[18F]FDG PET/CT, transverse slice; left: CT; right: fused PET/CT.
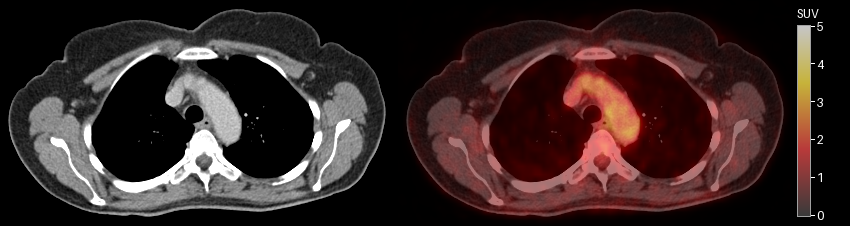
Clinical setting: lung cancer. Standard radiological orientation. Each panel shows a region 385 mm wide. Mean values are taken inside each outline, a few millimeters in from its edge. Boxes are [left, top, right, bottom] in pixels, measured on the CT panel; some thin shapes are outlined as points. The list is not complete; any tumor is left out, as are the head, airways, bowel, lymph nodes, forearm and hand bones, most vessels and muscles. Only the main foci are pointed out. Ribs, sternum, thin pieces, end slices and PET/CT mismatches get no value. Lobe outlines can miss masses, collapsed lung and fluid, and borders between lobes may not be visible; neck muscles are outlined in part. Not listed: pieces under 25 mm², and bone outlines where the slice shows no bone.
Chest.
[{"structure": "left lower lobe", "location": "[231, 161, 291, 177]"}, {"structure": "right lower lobe", "location": "[135, 167, 168, 180]"}, {"structure": "left upper lobe", "location": "[200, 56, 311, 166]", "uptake": "SUVmean 0.6"}, {"structure": "right upper lobe", "location": "[92, 56, 193, 180]", "uptake": "SUVmean 0.6"}, {"structure": "aorta", "location": "[199, 83, 241, 142]", "uptake": "SUVmean 2.4"}, {"structure": "left deep back muscles", "location": "[211, 177, 239, 194]", "uptake": "SUVmean 0.8"}, {"structure": "right deep back muscles", "location": "[169, 177, 201, 196]", "uptake": "SUVmean 0.9"}, {"structure": "left scapula", "location": "outline 343,120 348,120 349,123 338,135 333,157 322,171 319,179 320,186 315,190 313,187 319,178 321,169 333,150 336,126"}, {"structure": "right scapula", "location": "outline 52,138 64,141 71,163 88,181 94,192 104,200 104,203 98,204 90,201 93,195 90,187 76,175 70,166 67,153 63,148 53,144"}, {"structure": "sternum", "location": "[179, 48, 215, 59]"}, {"structure": "vertebrae (parts of two levels)", "location": "[189, 130, 218, 154] and [171, 155, 199, 183] and [209, 158, 236, 179] and [192, 169, 208, 188]"}, {"structure": "right ribs", "location": "[111, 53, 146, 89] and [85, 127, 90, 146] and outline 187,149 189,158 167,182 157,183 141,191 128,191 115,183 153,180 178,163 and [91, 155, 104, 172]"}, {"structure": "left ribs", "location": "[257, 55, 285, 77] and [309, 101, 319, 117] and [312, 132, 321, 151] and [218, 150, 241, 176] and [272, 163, 305, 185]"}]